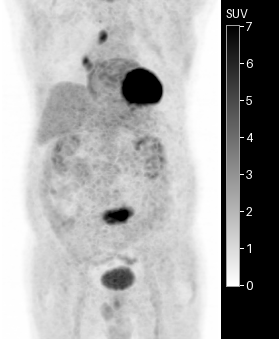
FDG PET maximum intensity projection (MIP), seen from the front, from the shoulders to the upper thighs; darker means more uptake.
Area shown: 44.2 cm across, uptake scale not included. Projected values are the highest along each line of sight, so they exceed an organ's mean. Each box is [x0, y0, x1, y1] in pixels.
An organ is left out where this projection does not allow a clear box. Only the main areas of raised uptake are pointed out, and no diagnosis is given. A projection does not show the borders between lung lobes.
Visible uptake, head to foot:
Heart: [85, 56, 163, 110]; peak above SUV 7, the top of the scale
Left kidney: [127, 133, 167, 185]; peak SUV 4.6 in this picture
Right kidney: [45, 131, 82, 182]; peak SUV 4.0 in this picture
Urinary bladder: [99, 266, 134, 293]; peak SUV 5.8 in this picture
An area of increased uptake lies over the spine, covering [102, 206, 132, 225]; peak above SUV 7, the top of the scale. There is a focus of increased uptake in the chest, near the midline (peak SUV 6.2 in this picture), at [97, 29, 108, 45]. There is a focus of increased uptake in the chest, right of the midline (peak SUV 5.9 in this picture), at [81, 55, 92, 71].